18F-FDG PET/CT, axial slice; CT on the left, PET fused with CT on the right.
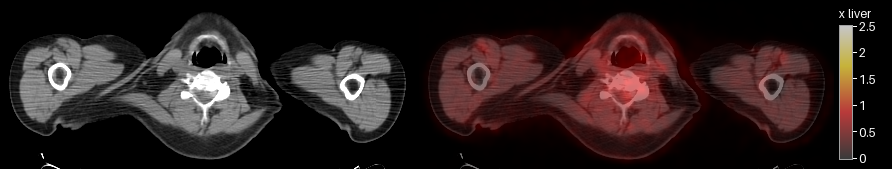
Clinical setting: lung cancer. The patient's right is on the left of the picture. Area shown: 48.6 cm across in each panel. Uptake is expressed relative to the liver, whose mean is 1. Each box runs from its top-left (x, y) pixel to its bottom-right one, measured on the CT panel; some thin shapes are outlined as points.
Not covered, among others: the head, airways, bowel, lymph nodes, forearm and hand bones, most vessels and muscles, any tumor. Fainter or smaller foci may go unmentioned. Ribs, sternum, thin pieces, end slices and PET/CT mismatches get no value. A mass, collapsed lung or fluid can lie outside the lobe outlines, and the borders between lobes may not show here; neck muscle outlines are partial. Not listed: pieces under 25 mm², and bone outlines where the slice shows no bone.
Middle of the neck.
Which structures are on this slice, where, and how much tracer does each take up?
Anatomy and uptake:
Left deep back muscles (part): (213, 113) to (224, 123)
Right deep back muscles (part): (175, 108) to (194, 124)
Left humerus: (341, 74) to (364, 99); mean uptake 0.1 times the liver's
Right humerus: (48, 62) to (70, 89); mean uptake 0.2 times the liver's
Cervical vertebrae (parts of three levels): (202, 70) to (213, 75) and (182, 74) to (229, 99) and (182, 91) to (215, 122)